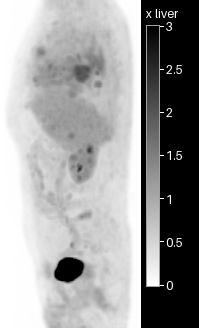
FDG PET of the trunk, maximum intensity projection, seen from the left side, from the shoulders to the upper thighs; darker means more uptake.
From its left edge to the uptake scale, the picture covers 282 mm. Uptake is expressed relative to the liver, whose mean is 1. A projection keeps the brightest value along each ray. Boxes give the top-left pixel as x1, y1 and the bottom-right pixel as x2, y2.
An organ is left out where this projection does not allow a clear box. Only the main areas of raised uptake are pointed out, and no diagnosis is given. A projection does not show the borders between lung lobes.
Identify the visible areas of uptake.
| Structure | Location | Uptake |
|---|---|---|
| liver | x1=22 y1=89 x2=112 y2=158 | projected value about 1.1 x the liver's mean |
| urinary bladder | x1=53 y1=257 x2=89 y2=283 | peak above 3 times the liver's mean, the top of the scale |
| kidney region | x1=67 y1=139 x2=99 y2=188 | peak uptake 2.5 times the liver's mean |
An area of increased uptake lies at the level of the chest, covering x1=64 y1=52 x2=103 y2=83; peak uptake 2.1 times the liver's mean.